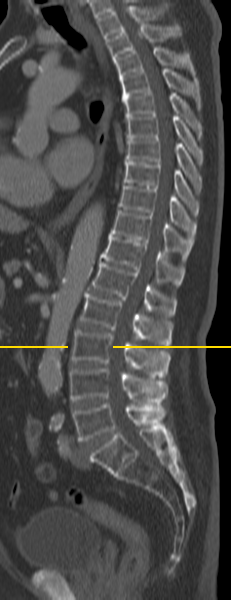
The yellow line on this side view shows where the following axial slice lies.
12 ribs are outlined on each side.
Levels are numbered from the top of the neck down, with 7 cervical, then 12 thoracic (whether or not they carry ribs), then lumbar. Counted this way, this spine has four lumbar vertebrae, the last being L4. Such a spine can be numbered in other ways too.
The line crosses the L2 vertebral body.
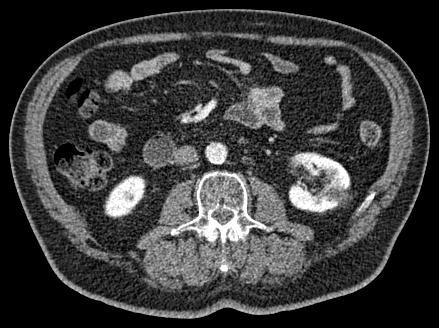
CT, axial slice, soft-tissue window.
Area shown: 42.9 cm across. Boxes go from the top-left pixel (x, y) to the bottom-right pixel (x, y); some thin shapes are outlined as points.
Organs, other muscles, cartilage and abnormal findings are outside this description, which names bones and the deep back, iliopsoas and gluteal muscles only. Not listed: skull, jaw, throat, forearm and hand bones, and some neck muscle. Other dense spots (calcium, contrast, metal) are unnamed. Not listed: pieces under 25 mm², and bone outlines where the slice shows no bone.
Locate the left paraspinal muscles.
At (232, 233) to (301, 281).
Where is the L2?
Outline (215, 172) (221, 172) (228, 188) (226, 173) (238, 177) (245, 187) (246, 214) (269, 227) (269, 231) (253, 226) (242, 239) (238, 230) (230, 226) (226, 230) (225, 242) (221, 240) (217, 226) (213, 226) (208, 235) (201, 235) (195, 229) (184, 229) (177, 234) (170, 232) (198, 217) (196, 190) (199, 181).
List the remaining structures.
Left psoas muscle: (251, 178) to (284, 220)
Part of L1: (229, 230) to (237, 240) and (209, 229) to (217, 240)
Right psoas muscle: (162, 182) to (190, 223)
Right paraspinal muscles: (148, 235) to (217, 284)
Left rib 11: (362, 193) to (374, 206)